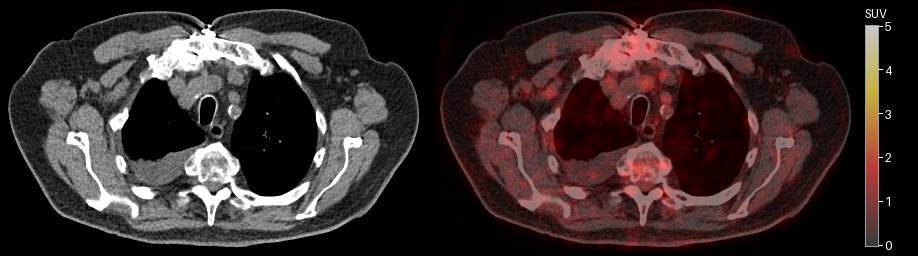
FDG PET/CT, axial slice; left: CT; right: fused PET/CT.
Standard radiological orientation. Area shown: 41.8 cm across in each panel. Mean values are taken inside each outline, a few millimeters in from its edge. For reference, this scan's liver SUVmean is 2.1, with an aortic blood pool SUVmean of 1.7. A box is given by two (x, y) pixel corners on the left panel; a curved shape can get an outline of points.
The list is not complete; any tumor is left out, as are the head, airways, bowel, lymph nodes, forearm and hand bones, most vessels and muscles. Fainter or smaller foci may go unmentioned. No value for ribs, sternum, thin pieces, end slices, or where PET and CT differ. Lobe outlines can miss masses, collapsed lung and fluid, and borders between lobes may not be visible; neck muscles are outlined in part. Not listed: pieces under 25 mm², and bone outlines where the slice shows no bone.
Chest.
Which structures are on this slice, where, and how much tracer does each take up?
Anatomy and uptake:
- Left lower lobe: (243, 171)-(293, 195)
- Left upper lobe: (231, 73)-(316, 184); SUVmean 0.4, well below the liver
- Right upper lobe: (123, 79)-(202, 155); SUVmean 0.5, well below the liver
- Left deep back muscles: (219, 204)-(245, 223); SUVmean 0.6
- Right deep back muscles: (172, 201)-(205, 221); SUVmean 0.5
- Right clavicle: (183, 63)-(196, 69)
- Left scapula: outline (346, 137) (358, 137) (361, 143) (348, 150) (346, 167) (318, 198) (316, 212) (297, 218) (296, 215) (332, 182) (343, 167) (343, 141)
- Right scapula: outline (71, 131) (86, 133) (93, 172) (109, 193) (126, 197) (137, 205) (136, 217) (132, 218) (129, 205) (118, 201) (112, 200) (101, 209) (87, 203) (87, 199) (98, 195) (99, 189) (86, 166) (84, 152) (67, 141); SUVmean 0.7
- Sternum: (169, 33)-(244, 65)
- Vertebrae (parts of three levels): (197, 142)-(226, 158) and (197, 155)-(231, 183) and outline (195, 187) (202, 187) (210, 196) (229, 193) (228, 197) (223, 198) (216, 205) (211, 224) (207, 223) (206, 204) (195, 194) and (218, 189)-(229, 194) and (230, 199)-(248, 207); SUVmean 1.4
- Right ribs: (141, 56)-(171, 81) and (111, 110)-(127, 130) and (117, 156)-(125, 172) and (132, 187)-(155, 198)
- Left ribs: (252, 50)-(268, 73) and (276, 54)-(299, 83) and (316, 111)-(325, 133) and (314, 148)-(324, 166) and (231, 183)-(307, 204)